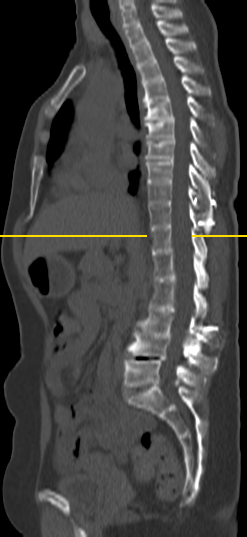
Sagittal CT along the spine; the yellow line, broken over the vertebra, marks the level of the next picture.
The line crosses the T12 vertebral body.
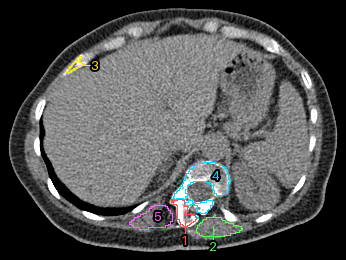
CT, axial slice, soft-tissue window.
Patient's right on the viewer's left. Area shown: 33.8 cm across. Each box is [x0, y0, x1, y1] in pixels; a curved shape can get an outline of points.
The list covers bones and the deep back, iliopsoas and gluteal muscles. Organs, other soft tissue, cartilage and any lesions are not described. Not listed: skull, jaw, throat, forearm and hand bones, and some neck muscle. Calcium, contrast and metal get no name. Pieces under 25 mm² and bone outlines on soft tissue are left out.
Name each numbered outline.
1: T11
2: left paraspinal muscles
3: right rib 6
4: T12
5: right paraspinal muscles
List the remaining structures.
Left rib 6: [270, 42, 278, 52]
Left rib 7: [302, 71, 310, 87]
Left rib 8: [311, 108, 316, 121]
Left rib 9: [310, 136, 315, 150]
Left rib 10: [294, 176, 304, 192]
Left rib 11: [257, 214, 272, 221]
Left rib 12: [222, 209, 236, 221]
Right rib 7: [36, 100, 44, 118]
Right rib 8: [34, 137, 39, 153]
Right rib 9: [48, 177, 58, 196]
Right rib 10: [82, 211, 102, 219]
Right rib 11: [133, 203, 146, 212]